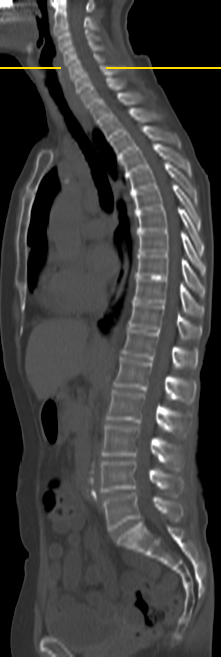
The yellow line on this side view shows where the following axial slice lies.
The line runs through the body of C5.
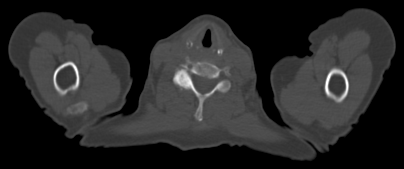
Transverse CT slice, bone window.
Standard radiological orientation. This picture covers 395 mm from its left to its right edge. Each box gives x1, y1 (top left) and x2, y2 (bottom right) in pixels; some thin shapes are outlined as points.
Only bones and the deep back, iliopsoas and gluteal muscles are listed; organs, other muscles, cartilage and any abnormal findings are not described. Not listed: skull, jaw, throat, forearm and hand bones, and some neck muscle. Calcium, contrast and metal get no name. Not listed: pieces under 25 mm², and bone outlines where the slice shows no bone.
Anatomy:
- C5 vertebra: x1=177 y1=57 x2=230 y2=77 and x1=174 y1=80 x2=181 y2=85
- Part of C6: outline 182,70 187,72 198,94 208,94 220,81 230,83 227,91 215,89 202,101 201,120 195,117 200,101 194,90 185,88 181,80 174,80 175,74
- Left humerus: x1=324 y1=68 x2=348 y2=104
- Right humerus: x1=53 y1=61 x2=79 y2=96
- Right scapula: x1=67 y1=102 x2=86 y2=114
- Left deep back muscles (part): x1=206 y1=103 x2=224 y2=120
- Right deep back muscles (part): x1=171 y1=101 x2=187 y2=116